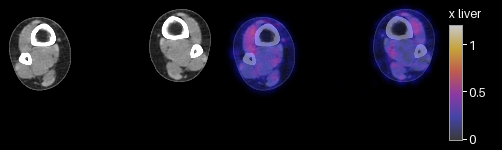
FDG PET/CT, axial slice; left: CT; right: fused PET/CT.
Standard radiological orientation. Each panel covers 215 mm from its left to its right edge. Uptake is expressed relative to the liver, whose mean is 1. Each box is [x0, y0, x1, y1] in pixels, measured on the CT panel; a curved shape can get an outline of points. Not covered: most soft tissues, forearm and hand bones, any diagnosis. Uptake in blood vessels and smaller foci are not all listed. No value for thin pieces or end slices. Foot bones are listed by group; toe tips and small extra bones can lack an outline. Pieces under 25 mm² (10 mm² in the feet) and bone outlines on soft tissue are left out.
Lower legs.
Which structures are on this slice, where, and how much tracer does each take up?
[{"structure": "left fibula", "location": "[190, 44, 202, 57]"}, {"structure": "right fibula", "location": "[19, 52, 31, 64]"}, {"structure": "left tibia", "location": "[162, 16, 188, 39]", "uptake": "mean uptake 0.1 times the liver's"}, {"structure": "right tibia", "location": "[30, 23, 55, 46]", "uptake": "mean uptake 0.1 times the liver's"}]